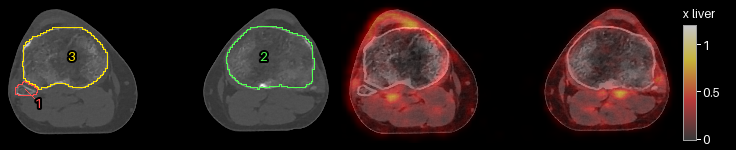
FDG PET/CT, transverse slice (bone window); CT on the left, PET fused with CT on the right.
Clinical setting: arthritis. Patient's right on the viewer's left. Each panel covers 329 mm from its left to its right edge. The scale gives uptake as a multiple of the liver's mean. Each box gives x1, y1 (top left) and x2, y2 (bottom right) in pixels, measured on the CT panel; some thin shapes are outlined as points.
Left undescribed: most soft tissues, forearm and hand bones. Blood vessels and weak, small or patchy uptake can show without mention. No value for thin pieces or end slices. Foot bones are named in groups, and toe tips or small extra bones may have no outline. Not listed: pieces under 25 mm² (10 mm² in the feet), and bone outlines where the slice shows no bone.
Knee region.
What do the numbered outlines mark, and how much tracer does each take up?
1: right fibula
2: left tibia, mean uptake 0.1 times the liver's
3: right tibia, mean uptake 0.1 times the liver's
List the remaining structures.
Left fibula: x1=307 y1=82 x2=320 y2=91